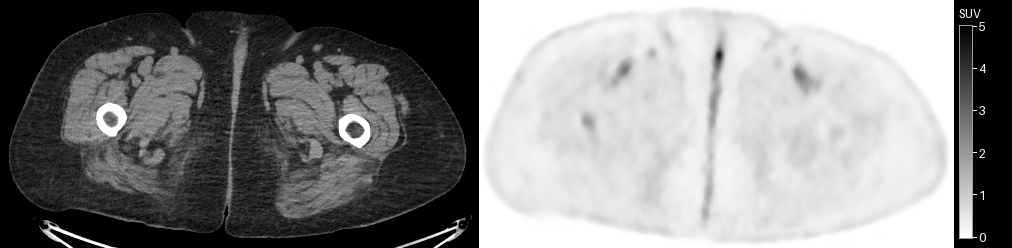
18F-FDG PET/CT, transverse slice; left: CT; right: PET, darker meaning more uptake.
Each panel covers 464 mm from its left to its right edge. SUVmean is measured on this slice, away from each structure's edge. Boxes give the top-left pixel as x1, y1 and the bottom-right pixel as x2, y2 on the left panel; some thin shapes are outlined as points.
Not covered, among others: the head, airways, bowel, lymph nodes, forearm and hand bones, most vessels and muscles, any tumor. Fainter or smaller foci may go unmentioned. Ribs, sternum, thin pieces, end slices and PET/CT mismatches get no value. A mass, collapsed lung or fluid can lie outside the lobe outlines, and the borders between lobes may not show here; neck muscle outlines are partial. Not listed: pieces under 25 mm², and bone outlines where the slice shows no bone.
Upper thighs.
| Structure | Location | Uptake |
|---|---|---|
| left gluteus maximus | x1=282 y1=156 x2=371 y2=213 | mean SUV 0.6 |
| right gluteus maximus | x1=91 y1=151 x2=157 y2=191 | mean SUV 0.6 |
| left femur | x1=339 y1=113 x2=370 y2=147 | mean SUV 0.7 |
| right femur | x1=96 y1=103 x2=126 y2=135 | mean SUV 1.1 |